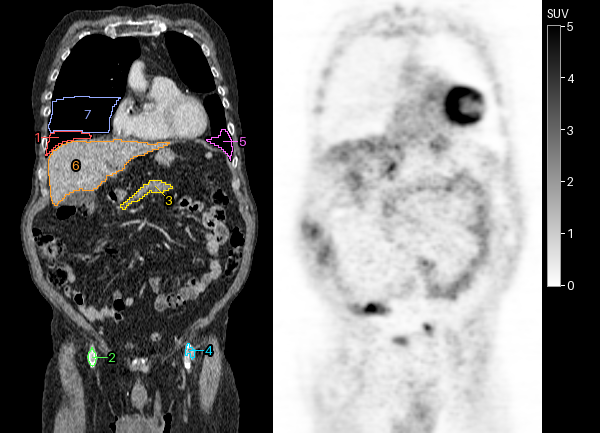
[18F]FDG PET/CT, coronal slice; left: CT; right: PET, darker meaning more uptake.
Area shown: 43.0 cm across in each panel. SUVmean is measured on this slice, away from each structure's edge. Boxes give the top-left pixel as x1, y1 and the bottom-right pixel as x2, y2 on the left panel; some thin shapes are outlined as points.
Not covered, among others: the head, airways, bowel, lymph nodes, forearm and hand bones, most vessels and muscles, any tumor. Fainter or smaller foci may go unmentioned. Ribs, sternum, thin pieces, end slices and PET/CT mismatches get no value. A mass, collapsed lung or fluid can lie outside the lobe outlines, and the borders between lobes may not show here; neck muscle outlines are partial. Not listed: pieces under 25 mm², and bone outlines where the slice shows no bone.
The plane lies in the front part of the trunk.
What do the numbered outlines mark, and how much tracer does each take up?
1: right lower lobe, SUVmean 0.3
2: right femoral artery
3: pancreas, SUVmean 1.5
4: left femoral artery
5: left lower lobe, SUVmean 0.1
6: liver, SUVmean 1.6 outside the focus
7: right middle lobe, SUVmean 0.3
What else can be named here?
Gallbladder: x1=63 y1=189 x2=95 y2=205; SUVmean 1.2
Left upper lobe: x1=165 y1=32 x2=214 y2=91 and x1=206 y1=96 x2=224 y2=138; SUVmean 0.1
Right upper lobe: x1=52 y1=36 x2=138 y2=100; SUVmean 0.3
Stomach: x1=155 y1=148 x2=173 y2=164; SUVmean 1.3
Myocardium: x1=160 y1=94 x2=208 y2=140; SUVmean 2.5
Right atrium: x1=111 y1=96 x2=136 y2=136; SUVmean 1.3
Left ventricle: x1=174 y1=101 x2=202 y2=132; SUVmean 4.0
Right ventricle: x1=132 y1=82 x2=181 y2=141; SUVmean 1.9
Aorta: x1=127 y1=60 x2=145 y2=91 and x1=143 y1=105 x2=150 y2=110; SUVmean 1.4
Pulmonary artery: x1=151 y1=77 x2=169 y2=87; SUVmean 1.5
Sternum: x1=121 y1=21 x2=155 y2=33
Right ribs: x1=79 y1=32 x2=88 y2=38 and x1=62 y1=51 x2=69 y2=59 and x1=51 y1=69 x2=57 y2=80 and x1=45 y1=92 x2=51 y2=98 and x1=43 y1=107 x2=49 y2=115 and x1=42 y1=137 x2=46 y2=149 and x1=38 y1=169 x2=40 y2=175
Left ribs: x1=184 y1=30 x2=192 y2=36 and x1=202 y1=45 x2=208 y2=55 and x1=211 y1=67 x2=217 y2=76 and x1=218 y1=86 x2=223 y2=95 and x1=223 y1=97 x2=228 y2=108 and x1=227 y1=124 x2=233 y2=134 and x1=232 y1=157 x2=236 y2=166
Focal uptake in the liver, at x1=117 y1=165 x2=119 y2=170: peak SUV 4.4 in this picture.
Further areas of uptake in the abdomen or pelvis: x1=91 y1=304 x2=103 y2=312; peak above SUV 5, the top of the scale.